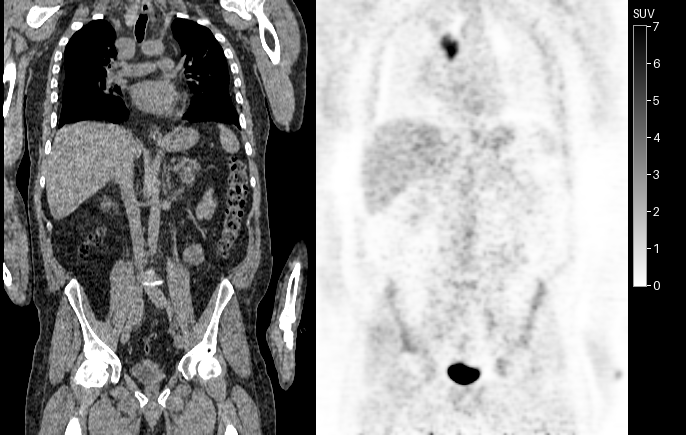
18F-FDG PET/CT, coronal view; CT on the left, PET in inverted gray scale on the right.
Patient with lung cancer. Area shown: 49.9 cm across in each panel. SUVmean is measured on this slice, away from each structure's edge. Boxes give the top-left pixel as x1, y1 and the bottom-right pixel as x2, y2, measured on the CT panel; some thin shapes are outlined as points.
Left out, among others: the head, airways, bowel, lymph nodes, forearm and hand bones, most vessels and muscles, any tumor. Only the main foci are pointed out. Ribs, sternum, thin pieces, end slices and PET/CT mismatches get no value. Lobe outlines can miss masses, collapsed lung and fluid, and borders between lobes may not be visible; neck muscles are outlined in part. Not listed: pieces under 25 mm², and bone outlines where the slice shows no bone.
The plane lies in the middle of the trunk.
The left adrenal gland is at x1=166 y1=171 x2=172 y2=188 and x1=171 y1=186 x2=181 y2=194. Urinary bladder x1=132 y1=362 x2=164 y2=383: peak above SUV 7, the top of the scale. Right kidney: x1=98 y1=195 x2=109 y2=211. Liver, x1=45 y1=122 x2=128 y2=218 and x1=133 y1=141 x2=140 y2=155, SUVmean 1.6. The left lower lobe is at x1=183 y1=88 x2=239 y2=128, SUVmean 0.2. Right lower lobe x1=59 y1=77 x2=128 y2=126: SUVmean 0.3. Right middle lobe, x1=65 y1=73 x2=119 y2=102, SUVmean 0.6. Left upper lobe, x1=171 y1=19 x2=228 y2=108, SUVmean 0.3. The right upper lobe is at x1=65 y1=19 x2=116 y2=76, SUVmean 0.4. Pancreas x1=179 y1=157 x2=201 y2=183: SUVmean 1.3. Spleen, x1=216 y1=124 x2=239 y2=153, SUVmean 0.8. Stomach x1=161 y1=127 x2=198 y2=151: SUVmean 1.9. Right thyroid lobe at x1=126 y1=9 x2=135 y2=21. The left atrium is at x1=130 y1=79 x2=174 y2=113, SUVmean 1.5. The aorta is at x1=147 y1=174 x2=159 y2=252 and x1=141 y1=41 x2=163 y2=55, SUVmean 1.4. The left iliac artery is at x1=167 y1=302 x2=172 y2=320 and x1=169 y1=322 x2=173 y2=333. Right iliac artery: x1=132 y1=306 x2=140 y2=323. The left iliac vein is at x1=147 y1=287 x2=166 y2=308, SUVmean 1.0. The left external iliac vein is at x1=173 y1=334 x2=182 y2=348, SUVmean 0.7. Right iliac vein outline 136,283 140,285 140,299 131,322 128,338 125,342 122,342 122,328 127,321 130,298: SUVmean 1.1. Inferior vena cava x1=116 y1=133 x2=142 y2=267: SUVmean 1.2. The portal and splenic vein is at x1=172 y1=163 x2=182 y2=170. Pulmonary artery, x1=116 y1=62 x2=154 y2=76 and x1=157 y1=58 x2=174 y2=70, SUVmean 1.2. Left gluteus medius x1=226 y1=296 x2=246 y2=359: SUVmean 0.7. Right gluteus medius, x1=49 y1=296 x2=69 y2=370, SUVmean 1.3. Left gluteus minimus x1=218 y1=313 x2=234 y2=363: SUVmean 0.6. Right gluteus minimus x1=68 y1=311 x2=81 y2=361: SUVmean 1.3. Left iliopsoas, x1=168 y1=261 x2=217 y2=348 and x1=209 y1=371 x2=229 y2=402, SUVmean 0.8. The right iliopsoas is at x1=82 y1=261 x2=132 y2=348 and x1=82 y1=394 x2=91 y2=406, SUVmean 0.9. Left ilium and acetabulum, outline 224,277 228,279 232,291 228,301 218,315 217,331 215,332 215,351 209,357 200,357 194,364 194,374 191,378 185,378 179,372 179,362 186,352 202,340 214,314 218,289, SUVmean 1.8. Left pubic bone x1=157 y1=388 x2=168 y2=406: SUVmean 1.7. Right ilium and acetabulum outline 72,277 78,283 81,308 88,325 93,333 118,358 121,376 117,381 112,381 112,369 109,366 86,361 87,358 84,355 83,348 82,324 68,299 68,294 65,293 65,287: SUVmean 1.8. Right pubic bone: x1=135 y1=392 x2=146 y2=406. Left femur x1=197 y1=358 x2=220 y2=380 and x1=224 y1=424 x2=237 y2=434: SUVmean 0.7. Right femur, x1=75 y1=358 x2=107 y2=389 and x1=65 y1=416 x2=80 y2=434, SUVmean 0.9. Left humerus x1=245 y1=0 x2=279 y2=63: SUVmean 0.9. The right humerus is at x1=2 y1=62 x2=14 y2=111, SUVmean 1.0. Left scapula x1=221 y1=0 x2=251 y2=20: SUVmean 0.9. Right scapula, x1=26 y1=4 x2=57 y2=27, SUVmean 0.9. Vertebrae (parts of two levels): x1=146 y1=268 x2=152 y2=273 and x1=143 y1=281 x2=161 y2=286. Right ribs: x1=93 y1=15 x2=102 y2=18 and x1=71 y1=22 x2=81 y2=29 and x1=59 y1=37 x2=67 y2=44 and x1=54 y1=52 x2=61 y2=61 and x1=52 y1=66 x2=58 y2=72 and x1=51 y1=79 x2=56 y2=87 and x1=51 y1=92 x2=56 y2=102 and x1=51 y1=112 x2=55 y2=126 and x1=45 y1=141 x2=50 y2=153 and x1=40 y1=176 x2=43 y2=185 and x1=47 y1=221 x2=51 y2=226. Left ribs: x1=177 y1=13 x2=187 y2=18 and x1=197 y1=21 x2=209 y2=25 and x1=216 y1=34 x2=224 y2=40 and x1=224 y1=49 x2=231 y2=57 and x1=230 y1=64 x2=237 y2=72 and x1=235 y1=79 x2=239 y2=85 and x1=235 y1=92 x2=241 y2=102 and x1=239 y1=114 x2=245 y2=126 and x1=246 y1=142 x2=250 y2=153 and x1=250 y1=176 x2=254 y2=185.
A focus of increased uptake lies in the chest, right of the midline, next to the aorta, at x1=124 y1=34 x2=140 y2=61; peak above SUV 7, the top of the scale.